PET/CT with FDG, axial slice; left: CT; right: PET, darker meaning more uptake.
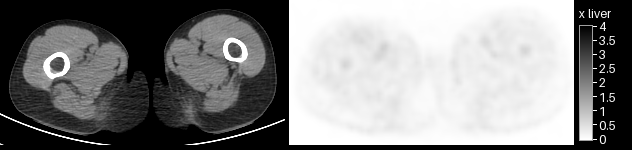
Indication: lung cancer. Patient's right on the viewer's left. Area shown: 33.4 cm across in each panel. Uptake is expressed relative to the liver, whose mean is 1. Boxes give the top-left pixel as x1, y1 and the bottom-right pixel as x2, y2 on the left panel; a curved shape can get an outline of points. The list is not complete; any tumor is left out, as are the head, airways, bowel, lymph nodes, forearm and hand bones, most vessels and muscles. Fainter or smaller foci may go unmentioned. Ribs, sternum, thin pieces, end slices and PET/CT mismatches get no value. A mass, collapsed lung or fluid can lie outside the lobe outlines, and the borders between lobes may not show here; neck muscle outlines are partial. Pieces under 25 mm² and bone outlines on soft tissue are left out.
Upper thighs.
Left gluteus maximus x1=208 y1=84 x2=235 y2=109: about 0.2 x liver. The right gluteus maximus is at x1=53 y1=86 x2=94 y2=117, about 0.2 x liver. The left femur is at x1=223 y1=37 x2=247 y2=62, about 0.5 x liver. Right femur, x1=43 y1=52 x2=69 y2=78, about 0.4 x liver.